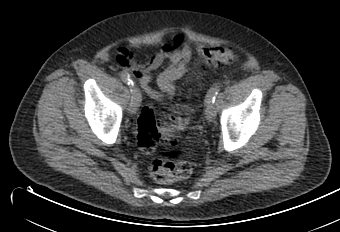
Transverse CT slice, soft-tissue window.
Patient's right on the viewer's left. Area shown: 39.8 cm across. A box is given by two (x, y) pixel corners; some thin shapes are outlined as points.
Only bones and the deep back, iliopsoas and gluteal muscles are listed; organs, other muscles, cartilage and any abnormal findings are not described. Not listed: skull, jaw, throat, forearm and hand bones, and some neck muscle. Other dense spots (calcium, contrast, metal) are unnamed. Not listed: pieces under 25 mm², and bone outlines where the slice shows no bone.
The slice passes through the pelvis.
| Structure | Location |
|---|---|
| left ilium and acetabulum | (221, 89)-(261, 150) |
| right ilium | (84, 79)-(121, 143) |
| sacrum | (134, 188)-(181, 203) and (187, 191)-(199, 198) |
| left gluteus maximus | (203, 156)-(302, 201) |
| right gluteus maximus | outline (39, 138) (77, 153) (113, 174) (130, 191) (132, 199) (122, 200) (54, 168) (40, 155) |
| left gluteus medius | (244, 97)-(302, 163) |
| right gluteus medius | (37, 83)-(70, 144) |
| left gluteus minimus | outline (273, 94) (282, 98) (275, 128) (262, 144) (250, 149) |
| right gluteus minimus | (63, 80)-(94, 138) |
| left iliopsoas | (217, 74)-(271, 108) |
| right iliopsoas | (78, 65)-(126, 105) |